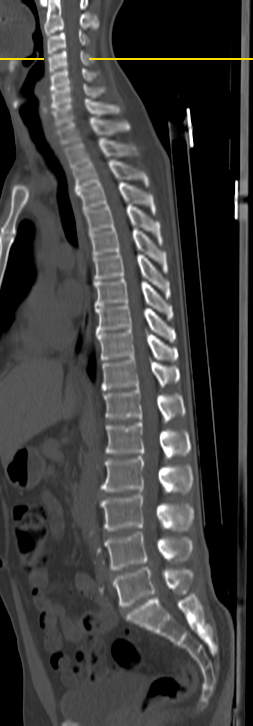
The yellow line on this side view shows where the following axial slice lies.
Level: C4.
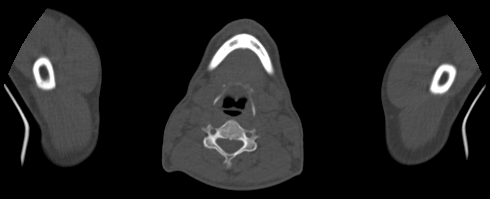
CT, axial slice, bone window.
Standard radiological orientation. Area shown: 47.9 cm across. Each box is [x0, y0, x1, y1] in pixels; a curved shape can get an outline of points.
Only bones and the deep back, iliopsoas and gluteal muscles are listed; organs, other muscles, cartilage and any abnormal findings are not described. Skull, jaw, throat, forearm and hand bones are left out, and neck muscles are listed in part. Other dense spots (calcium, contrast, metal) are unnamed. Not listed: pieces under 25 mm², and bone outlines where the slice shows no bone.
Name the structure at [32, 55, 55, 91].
Right humerus.
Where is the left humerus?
At [429, 62, 456, 96].
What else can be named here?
C4: [202, 121, 258, 167]